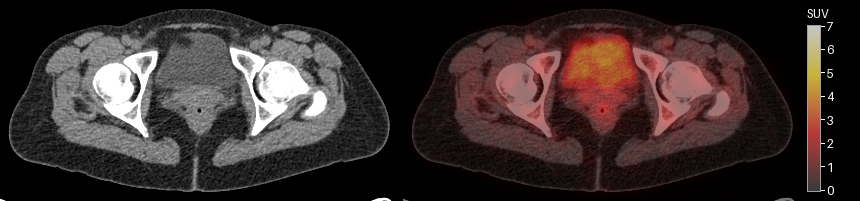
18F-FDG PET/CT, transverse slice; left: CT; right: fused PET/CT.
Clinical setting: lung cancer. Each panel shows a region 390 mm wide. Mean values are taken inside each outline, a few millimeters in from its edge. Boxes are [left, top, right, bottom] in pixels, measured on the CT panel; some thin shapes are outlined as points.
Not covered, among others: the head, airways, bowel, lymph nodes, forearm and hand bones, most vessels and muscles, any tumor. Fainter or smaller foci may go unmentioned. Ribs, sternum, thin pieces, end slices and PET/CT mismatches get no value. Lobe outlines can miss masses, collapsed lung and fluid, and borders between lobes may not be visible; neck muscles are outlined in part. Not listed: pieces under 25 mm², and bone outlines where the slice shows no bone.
Pelvic level.
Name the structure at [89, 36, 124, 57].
Right iliopsoas muscle, mean SUV 0.7.
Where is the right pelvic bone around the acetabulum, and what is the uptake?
Outline 148,51 156,51 157,58 148,73 139,105 145,127 143,135 133,124 109,112 106,105 122,101 131,85 134,87 137,83 137,74 123,66 125,59; mean SUV 1.4.
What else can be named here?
Left femoral artery: [260, 36, 270, 44]
Left gluteus maximus: outline 335,111 338,120 333,129 318,140 272,150 224,166 217,161 218,150 225,142 248,141 286,125 324,118; mean SUV 0.5
Left iliopsoas muscle: [271, 39, 302, 66]; mean SUV 0.7
Right gluteus minimus: [75, 87, 99, 110]
Right gluteus medius: [55, 81, 84, 117]; mean SUV 0.8
Left femoral vein: [249, 39, 261, 49]
Bladder: [158, 34, 235, 88]; SUV up to 4.2 here
Left femur: [259, 61, 326, 117]; mean SUV 1.1
Left pelvic bone around the acetabulum: outline 231,47 237,48 238,50 248,51 249,53 256,54 260,58 264,59 264,64 262,65 261,69 257,70 254,73 253,80 251,81 251,84 253,85 253,90 257,94 257,97 262,99 263,101 265,101 266,99 263,97 262,94 260,93 260,91 261,91 262,95 265,98 270,99 271,101 284,102 285,105 285,109 281,113 279,113 276,117 272,118 259,132 255,133 254,135 252,135 252,128 254,127 255,123 255,104 254,103 254,99 252,98 251,90 249,89 248,81 246,80 245,74 243,73 243,71 241,69 238,69 232,63 231,53 229,52 229,48; mean SUV 1.6
Right femoral artery: [122, 34, 130, 44]
Right gluteus maximus: [58, 113, 177, 163]; mean SUV 0.5
Right femoral vein: [131, 39, 141, 49]
Right femur: [93, 62, 133, 104]; mean SUV 1.0
Increased uptake in or close to the bladder lies at [197, 59, 207, 64]; SUV up to 4.2 here.